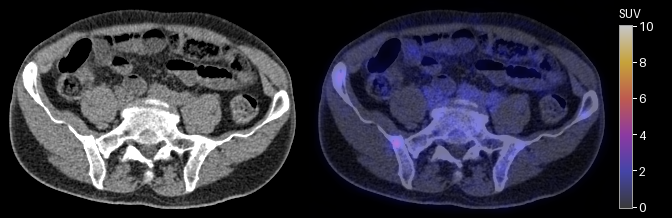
PET/CT with FDG, axial slice; left: CT; right: fused PET/CT.
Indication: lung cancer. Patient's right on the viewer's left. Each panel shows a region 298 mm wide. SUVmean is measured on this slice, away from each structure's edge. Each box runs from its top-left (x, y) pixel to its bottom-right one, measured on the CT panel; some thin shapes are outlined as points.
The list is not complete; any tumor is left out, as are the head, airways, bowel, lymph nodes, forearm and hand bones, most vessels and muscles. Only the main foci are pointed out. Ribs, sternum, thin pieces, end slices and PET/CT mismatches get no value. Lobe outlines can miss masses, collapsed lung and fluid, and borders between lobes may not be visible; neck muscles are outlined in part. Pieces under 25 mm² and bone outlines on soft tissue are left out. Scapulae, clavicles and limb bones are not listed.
Pelvic level.
Structures:
- Left iliac artery: (153, 84) to (194, 104); mean SUV 1.6
- Right iliac artery: (116, 87) to (126, 97)
- Left iliac vein: (148, 88) to (175, 106)
- Right iliac vein: (118, 98) to (127, 107)
- Left paraspinal muscles: (155, 164) to (181, 194); mean SUV 0.8
- Right paraspinal muscles: (107, 162) to (143, 190); mean SUV 0.6
- Left gluteus maximus: (211, 170) to (229, 180)
- Right gluteus maximus: (47, 155) to (84, 178)
- Left gluteus medius: outline (279, 118) (284, 119) (280, 130) (261, 152) (231, 164) (217, 177) (202, 178) (202, 167) (213, 151) (236, 139) (251, 138); mean SUV 0.6
- Right gluteus medius: outline (19, 91) (24, 91) (53, 124) (66, 130) (80, 145) (86, 156) (86, 169) (73, 166) (34, 137) (19, 103); mean SUV 0.5
- Left psoas muscle: (182, 94) to (218, 132); mean SUV 0.7
- Right psoas muscle: (82, 87) to (118, 123); mean SUV 0.6
- Right iliacus muscle: outline (42, 94) (54, 107) (78, 116) (89, 127) (90, 132) (78, 129) (69, 121) (51, 112)
- Left pelvic bone: outline (278, 90) (287, 93) (287, 111) (248, 137) (232, 137) (211, 149) (199, 167) (194, 188) (186, 191) (185, 167) (202, 136) (222, 141) (234, 133) (250, 132) (268, 117); mean SUV 1.4
- Right pelvic bone: outline (30, 61) (36, 66) (35, 83) (42, 102) (77, 133) (92, 136) (104, 164) (101, 189) (93, 185) (90, 163) (82, 143) (64, 123) (53, 122) (23, 85) (23, 70); mean SUV 1.7
- Sacrum: (96, 106) to (201, 158) and (123, 147) to (151, 168); mean SUV 1.5